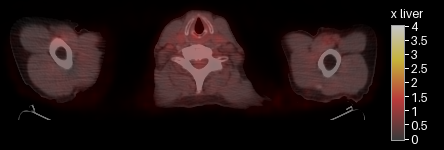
18F-FDG PET/CT, transverse slice; PET fused with CT.
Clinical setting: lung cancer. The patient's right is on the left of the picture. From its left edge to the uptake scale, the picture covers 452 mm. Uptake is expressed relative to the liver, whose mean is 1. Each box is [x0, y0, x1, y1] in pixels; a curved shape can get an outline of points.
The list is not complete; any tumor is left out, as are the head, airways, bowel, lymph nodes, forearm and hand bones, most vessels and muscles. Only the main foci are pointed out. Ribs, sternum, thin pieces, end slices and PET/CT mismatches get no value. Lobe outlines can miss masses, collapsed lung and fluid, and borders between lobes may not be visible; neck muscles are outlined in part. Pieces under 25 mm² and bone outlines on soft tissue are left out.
Lower neck.
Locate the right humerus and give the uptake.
At [49, 39, 71, 68]; mean uptake 0.3 times the liver's.
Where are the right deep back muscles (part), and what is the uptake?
At [172, 72, 192, 91]; mean uptake 0.4 times the liver's.
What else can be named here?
Left deep back muscles (part): [205, 73, 224, 91]; mean uptake 0.4 times the liver's
Left humerus: [318, 49, 340, 76]; mean uptake 0.2 times the liver's
Cervical vertebrae (parts of two levels): [183, 45, 207, 53] and outline 208,49 213,58 227,58 220,63 219,69 206,74 200,91 197,91 194,76 172,58 184,59 184,51 200,54